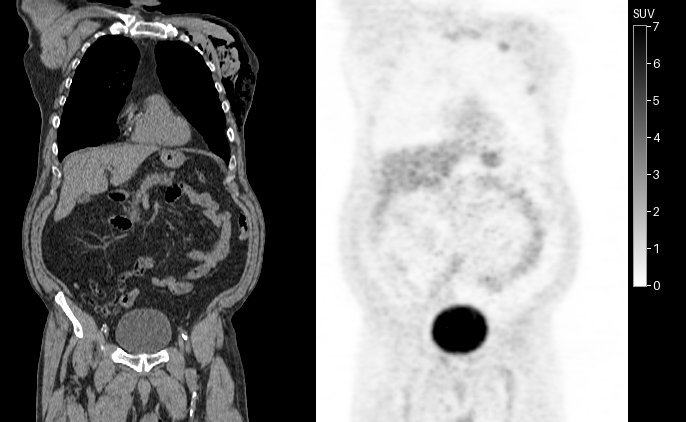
[18F]FDG PET/CT, coronal slice; CT on the left, PET in inverted gray scale on the right.
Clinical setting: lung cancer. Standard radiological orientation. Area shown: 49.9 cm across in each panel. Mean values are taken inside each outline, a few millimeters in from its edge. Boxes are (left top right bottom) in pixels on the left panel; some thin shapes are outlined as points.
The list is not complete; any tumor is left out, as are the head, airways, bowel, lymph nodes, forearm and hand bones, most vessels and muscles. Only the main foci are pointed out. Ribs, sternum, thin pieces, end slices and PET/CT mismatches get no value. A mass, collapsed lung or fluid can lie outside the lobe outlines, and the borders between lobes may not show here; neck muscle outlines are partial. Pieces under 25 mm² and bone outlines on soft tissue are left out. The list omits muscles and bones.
The plane lies in the front part of the trunk.
| Structure | Location | Uptake |
|---|---|---|
| urinary bladder | (115 313 170 352) | peak above SUV 7, the top of the scale |
| gallbladder | (77 191 89 202) | SUVmean 0.9, below the liver |
| liver | (53 144 157 220) | SUVmean 2.1 |
| right middle lobe | (57 98 123 158) | SUVmean 0.3, well below the liver |
| left upper lobe | (155 41 228 162) | SUVmean 0.3, well below the liver |
| right upper lobe | (69 36 138 100) | SUVmean 0.4, well below the liver |
| pancreas | outline 151,173 165,173 170,176 170,185 154,183 147,188 142,193 137,204 139,218 138,220 132,220 129,217 129,212 124,208 129,209 132,197 136,189 141,185 141,180 | SUVmean 1.1, below the liver |
| stomach | (160 148 184 168) | SUVmean 2.4, similar to the liver |
| myocardium | (166 114 192 143) | SUVmean 1.0, below the liver |
| right atrium | (119 103 130 117) | - |
| left ventricle | (174 122 189 140) | SUVmean 0.8, well below the liver |
| right ventricle | (132 96 177 145) | SUVmean 1.3, below the liver |
| left external iliac or femoral artery | (181 330 187 338) | - |
| right external iliac artery | (101 324 106 331) | - |
| left external iliac or femoral vein | (178 334 182 352) | - |
| right external iliac or femoral vein | (105 328 107 338) | - |